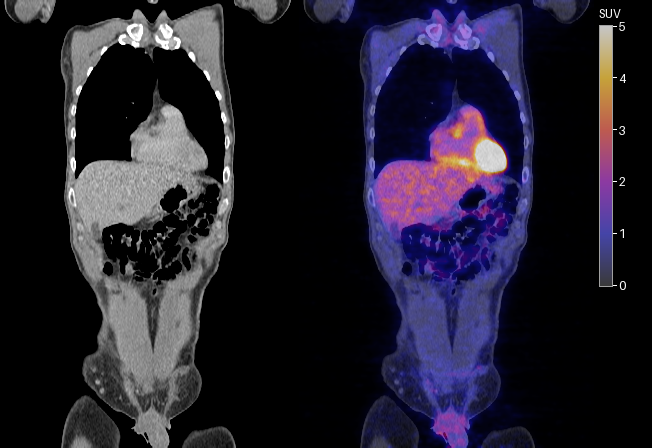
FDG PET/CT, coronal view; left: CT; right: fused PET/CT.
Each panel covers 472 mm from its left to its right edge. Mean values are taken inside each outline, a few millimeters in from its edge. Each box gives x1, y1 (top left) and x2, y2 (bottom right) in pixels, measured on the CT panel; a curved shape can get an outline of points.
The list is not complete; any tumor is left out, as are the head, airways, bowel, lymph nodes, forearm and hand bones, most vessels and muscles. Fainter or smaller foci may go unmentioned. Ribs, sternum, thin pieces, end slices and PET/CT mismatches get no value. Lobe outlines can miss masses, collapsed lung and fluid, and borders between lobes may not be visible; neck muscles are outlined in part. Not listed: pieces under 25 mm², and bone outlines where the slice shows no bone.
The plane lies in the front part of the trunk.
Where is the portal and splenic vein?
At x1=121 y1=199 x2=127 y2=203.
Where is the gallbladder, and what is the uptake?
At x1=91 y1=223 x2=100 y2=237; SUVmean about 1.3, below the liver.
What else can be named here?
Right ribs: x1=119 y1=36 x2=124 y2=44 and x1=101 y1=47 x2=106 y2=55 and x1=87 y1=67 x2=92 y2=76 and x1=77 y1=86 x2=81 y2=95 and x1=71 y1=107 x2=75 y2=115 and x1=71 y1=129 x2=75 y2=138 and x1=71 y1=159 x2=75 y2=171 and x1=68 y1=189 x2=75 y2=205
Left upper lobe: x1=153 y1=49 x2=223 y2=179; SUVmean about 0.3, well below the liver
Right clavicle: x1=127 y1=24 x2=142 y2=40; SUVmean about 1.5
Right middle lobe: x1=76 y1=116 x2=137 y2=160; SUVmean about 0.3, well below the liver
Left ribs: x1=175 y1=39 x2=179 y2=48 and x1=188 y1=52 x2=193 y2=61 and x1=203 y1=71 x2=208 y2=80 and x1=215 y1=92 x2=219 y2=100 and x1=220 y1=114 x2=224 y2=123 and x1=225 y1=137 x2=227 y2=149 and x1=223 y1=169 x2=228 y2=181
Right upper lobe: x1=76 y1=45 x2=156 y2=123; SUVmean about 0.3, well below the liver
Sternum: x1=155 y1=36 x2=167 y2=48
Myocardium: x1=180 y1=141 x2=207 y2=170; over SUV 5, where the scale ends
Right ventricle: x1=137 y1=111 x2=195 y2=171; SUVmean about 2.8, above the liver
Left ventricle: x1=190 y1=148 x2=203 y2=164
Liver: x1=75 y1=161 x2=193 y2=230; SUVmean about 2.3
Right atrium: x1=129 y1=122 x2=149 y2=149; SUVmean about 2.1, similar to the liver
Pulmonary artery: x1=162 y1=105 x2=175 y2=111
Left clavicle: x1=160 y1=24 x2=171 y2=38; SUVmean about 1.5
Right lower lobe: x1=76 y1=141 x2=125 y2=175; SUVmean about 0.3, well below the liver
Stomach: x1=147 y1=180 x2=199 y2=218; SUVmean about 0.9, well below the liver